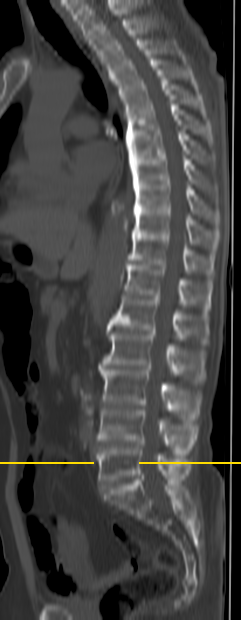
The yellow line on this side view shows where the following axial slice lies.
The line runs through the body of L5.
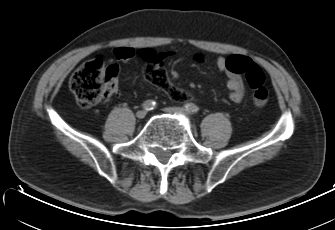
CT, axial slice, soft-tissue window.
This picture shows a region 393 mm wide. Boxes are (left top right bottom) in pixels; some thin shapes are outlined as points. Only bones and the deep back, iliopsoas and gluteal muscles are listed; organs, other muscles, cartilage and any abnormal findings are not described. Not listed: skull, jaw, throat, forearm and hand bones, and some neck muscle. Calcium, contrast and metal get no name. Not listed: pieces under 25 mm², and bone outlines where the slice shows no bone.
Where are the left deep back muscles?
At (170 173 202 202).
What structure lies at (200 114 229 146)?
Left psoas.
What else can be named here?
Right deep back muscles: (118 166 159 200)
Right psoas: (105 108 135 140)
Left ilium: outline 288,114 291,117 292,132 287,138 242,157 230,168 223,181 208,191 208,176 221,152 262,140 273,131 282,116
Left gluteus medius: outline 275,144 279,144 281,148 274,157 231,174 232,169 243,159
L5 vertebra: outline 161,115 175,115 186,119 195,142 211,151 205,162 184,161 171,167 166,175 165,191 162,193 162,175 156,165 146,164 113,151 116,145 132,141 152,117
Right gluteus medius: outline 55,132 79,144 90,157 92,165 88,166 62,146 55,139
Right ilium: outline 49,110 71,129 105,148 114,167 113,182 99,172 95,161 84,147 52,122